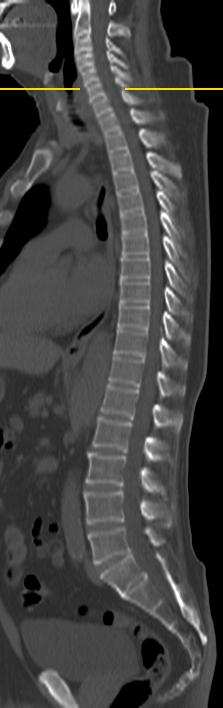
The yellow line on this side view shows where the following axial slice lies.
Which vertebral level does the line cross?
The line runs through the body of C6.
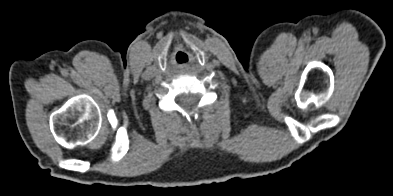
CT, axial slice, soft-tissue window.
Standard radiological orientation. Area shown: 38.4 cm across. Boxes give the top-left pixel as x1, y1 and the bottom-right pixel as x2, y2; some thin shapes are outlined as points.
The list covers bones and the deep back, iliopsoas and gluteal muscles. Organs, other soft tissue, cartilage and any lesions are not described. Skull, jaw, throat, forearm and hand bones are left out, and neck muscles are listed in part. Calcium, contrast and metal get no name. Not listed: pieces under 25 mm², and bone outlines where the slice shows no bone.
The C6 vertebra is at outline 212,73 210,81 202,82 205,92 174,95 174,103 190,115 190,120 178,109 160,107 157,93 167,95 169,92 163,82 170,84 174,79 186,76 201,81 and x1=199 y1=93 x2=216 y2=106 and x1=209 y1=84 x2=216 y2=87. The left clavicle is at x1=284 y1=118 x2=310 y2=141. Right clavicle at x1=111 y1=127 x2=128 y2=160. The left humerus is at x1=295 y1=60 x2=333 y2=108. Right humerus: x1=50 y1=95 x2=101 y2=147. Left scapula: x1=310 y1=114 x2=338 y2=131. The right scapula is at x1=61 y1=159 x2=88 y2=171 and x1=107 y1=110 x2=116 y2=132. Left deep back muscles (part): x1=200 y1=113 x2=219 y2=138. Right deep back muscles (part): x1=162 y1=119 x2=184 y2=141.